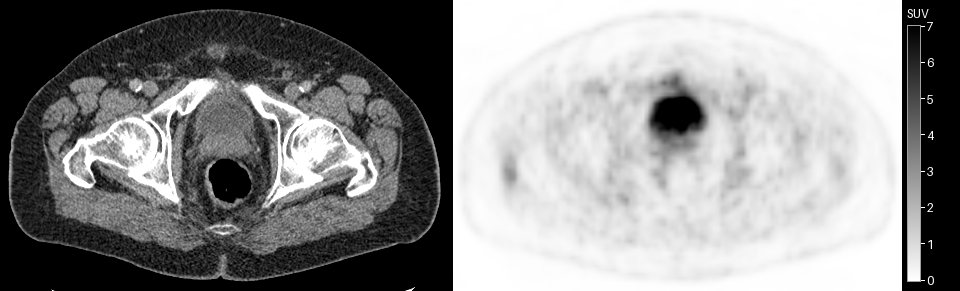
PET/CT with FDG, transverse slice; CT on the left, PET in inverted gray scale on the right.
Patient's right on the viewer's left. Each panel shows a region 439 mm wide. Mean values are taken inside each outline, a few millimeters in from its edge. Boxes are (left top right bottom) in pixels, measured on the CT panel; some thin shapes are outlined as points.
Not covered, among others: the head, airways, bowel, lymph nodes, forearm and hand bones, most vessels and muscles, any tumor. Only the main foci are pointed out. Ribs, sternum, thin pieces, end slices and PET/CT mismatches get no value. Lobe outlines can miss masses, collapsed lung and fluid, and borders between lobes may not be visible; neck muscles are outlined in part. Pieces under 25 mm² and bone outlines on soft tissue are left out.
The slice passes through the pelvis.
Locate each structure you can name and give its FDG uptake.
Outlined structures:
- Urinary bladder: (194 90 253 134) and (219 72 226 78); peak above SUV 7, the top of the scale
- Left femoral artery: (299 81 310 92)
- Right femoral artery: (130 79 141 90)
- Left femoral vein: (284 84 299 100)
- Right femoral vein: (143 81 158 95)
- Left gluteus maximus: (247 190 392 250); SUVmean 0.8
- Right gluteus maximus: (57 185 196 249); SUVmean 0.7
- Left iliopsoas: (310 87 353 130); SUVmean 1.1
- Right iliopsoas: (100 90 135 116); SUVmean 1.0
- Left hip bone around the acetabulum: outline 245,84 256,85 274,101 306,114 306,123 290,131 286,149 290,154 292,151 300,164 318,174 320,181 291,190 272,203 265,203 276,181 277,130 276,125 240,92 240,87; SUVmean 1.6
- Right hip bone: outline 196,79 213,79 216,87 190,112 177,115 169,124 170,170 178,201 168,200 137,183 128,173 130,168 149,161 162,147 159,130 143,116; SUVmean 1.4
- Coccyx or lowest sacrum: (211 224 235 233)
- Left femur: (291 118 377 196); SUVmean 0.8
- Right femur: (63 117 157 187); SUVmean 0.7